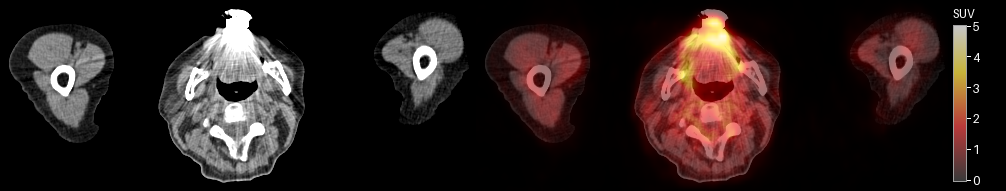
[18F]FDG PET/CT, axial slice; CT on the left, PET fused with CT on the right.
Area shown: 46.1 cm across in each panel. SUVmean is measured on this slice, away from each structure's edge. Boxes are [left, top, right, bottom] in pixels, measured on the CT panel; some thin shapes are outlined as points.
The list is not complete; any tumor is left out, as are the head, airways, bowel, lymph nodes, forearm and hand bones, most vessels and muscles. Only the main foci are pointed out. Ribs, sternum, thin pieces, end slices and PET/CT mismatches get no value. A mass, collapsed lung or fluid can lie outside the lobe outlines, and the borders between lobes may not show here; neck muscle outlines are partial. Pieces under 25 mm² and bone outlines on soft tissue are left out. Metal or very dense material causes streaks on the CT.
Level of the upper cervical spine.
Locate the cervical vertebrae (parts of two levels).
At [226, 103, 242, 121] and [251, 123, 263, 133] and outline 215,126 235,142 247,136 251,128 259,129 260,133 248,143 247,158 243,161 231,155 229,146 223,139 212,135 211,131.
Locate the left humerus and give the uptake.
At [413, 45, 436, 79]; SUVmean about 0.8.
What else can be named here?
Right humerus: [51, 65, 74, 96]; SUVmean about 0.8
Focal uptake at the level of the upper neck, over 4 cm in front of the spine, near the midline, at [226, 28, 255, 53]: peak SUV 4.7 in this picture. A focus of increased uptake lies at the level of the upper neck, over 4 cm in front of the spine, near the midline, at [232, 20, 243, 27]; peak SUV 4.3 in this picture. Focal uptake at the level of the upper neck, right of the midline, in front of the spine, at [206, 72, 210, 78]: peak SUV 3.8 in this picture.